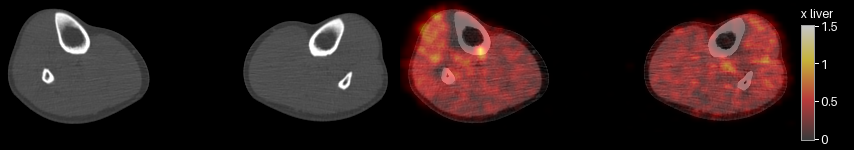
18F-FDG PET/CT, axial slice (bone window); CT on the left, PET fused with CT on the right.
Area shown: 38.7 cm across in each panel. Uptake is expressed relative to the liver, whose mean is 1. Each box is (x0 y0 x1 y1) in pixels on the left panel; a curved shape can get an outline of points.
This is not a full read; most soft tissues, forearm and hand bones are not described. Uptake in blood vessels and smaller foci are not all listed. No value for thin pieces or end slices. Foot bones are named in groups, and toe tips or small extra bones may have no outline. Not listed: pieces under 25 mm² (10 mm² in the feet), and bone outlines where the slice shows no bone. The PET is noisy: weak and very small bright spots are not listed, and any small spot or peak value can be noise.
The slice passes through the lower legs.
Left fibula at (338 72 351 89). Right fibula at (41 68 53 84). Left tibia, (308 18 344 57), mean uptake 0.1 times the liver's. Right tibia (54 11 90 55): mean uptake 0.2 times the liver's.